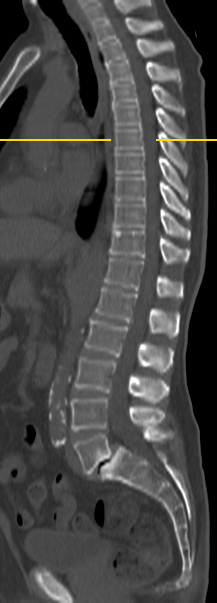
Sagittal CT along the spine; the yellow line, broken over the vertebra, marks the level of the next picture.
Level: T7.
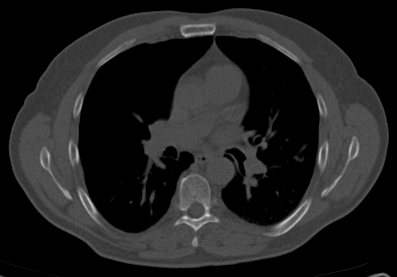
Transverse CT slice, bone window.
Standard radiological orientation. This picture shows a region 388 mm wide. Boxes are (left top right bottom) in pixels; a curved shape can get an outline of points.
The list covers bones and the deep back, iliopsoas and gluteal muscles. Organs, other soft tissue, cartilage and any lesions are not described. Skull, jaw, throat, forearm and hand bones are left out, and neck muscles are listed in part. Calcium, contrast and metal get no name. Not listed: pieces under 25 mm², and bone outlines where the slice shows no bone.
Anatomy:
Part of T6: (192 236 198 246)
T7: (174 174 221 229)
Left rib 4: (264 37 299 63)
Left rib 5: (317 94 325 117)
Left rib 6: (319 142 327 173)
Left rib 7: outline 308,199 310,203 307,210 290,229 278,235 263,234 293,215
Right rib 4: (97 42 125 66)
Right rib 5: (74 94 82 118)
Right rib 6: (69 141 77 167)
Right rib 7: (78 188 102 226)
Sternum: (180 22 215 36)
Left scapula: outline 353,137 358,142 358,153 349,161 335,185 323,195 323,190 342,171
Right scapula: outline 42,148 46,148 49,152 51,171 56,180 68,191 70,198 64,195 50,173 41,165 39,157
Left paraspinal muscles: (202 225 245 247)
Right paraspinal muscles: (154 227 191 249)